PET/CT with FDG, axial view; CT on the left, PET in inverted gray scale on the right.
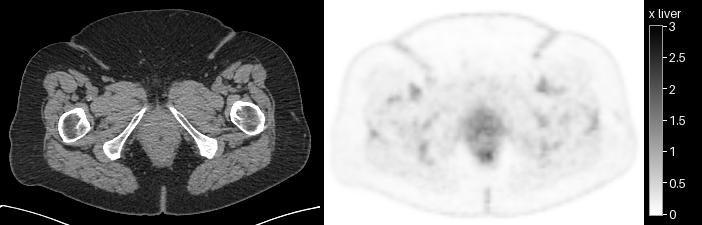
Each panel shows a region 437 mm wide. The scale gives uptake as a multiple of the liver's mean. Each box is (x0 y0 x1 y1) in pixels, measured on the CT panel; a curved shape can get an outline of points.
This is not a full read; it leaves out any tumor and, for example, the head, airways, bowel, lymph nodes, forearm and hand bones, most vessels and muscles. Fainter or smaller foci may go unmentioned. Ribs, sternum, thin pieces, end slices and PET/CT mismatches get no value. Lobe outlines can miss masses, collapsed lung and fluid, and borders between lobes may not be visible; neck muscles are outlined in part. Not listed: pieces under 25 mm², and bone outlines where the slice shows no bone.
The slice passes through the pelvis.
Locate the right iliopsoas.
At (82 106 85 110).
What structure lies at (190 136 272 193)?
Left gluteus maximus, mean uptake 0.2 times the liver's.
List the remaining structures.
Left inferior pubic (ischiopubic) ramus and ischium: outline 166,105 175,108 199,133 215,139 216,149 211,158 202,155 198,144; mean uptake 0.4 times the liver's
Right inferior pubic (ischiopubic) ramus and ischium: outline 146,106 142,117 123,141 119,157 112,160 105,155 103,150 105,142 119,136 133,117; mean uptake 0.3 times the liver's
Left iliopsoas: (228 95 237 104)
Right gluteus maximus: (46 142 135 191); mean uptake 0.2 times the liver's
Right femur: (58 108 89 142); mean uptake 0.3 times the liver's
Left femur: (230 101 264 134); mean uptake 0.3 times the liver's